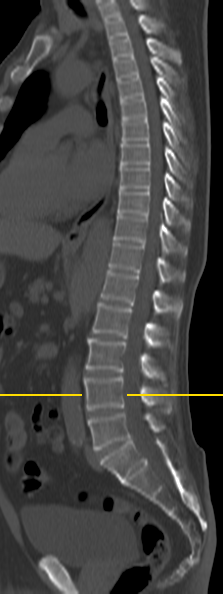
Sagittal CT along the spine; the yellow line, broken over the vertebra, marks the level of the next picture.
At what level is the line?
The slice is at L4.
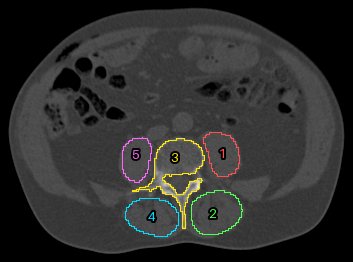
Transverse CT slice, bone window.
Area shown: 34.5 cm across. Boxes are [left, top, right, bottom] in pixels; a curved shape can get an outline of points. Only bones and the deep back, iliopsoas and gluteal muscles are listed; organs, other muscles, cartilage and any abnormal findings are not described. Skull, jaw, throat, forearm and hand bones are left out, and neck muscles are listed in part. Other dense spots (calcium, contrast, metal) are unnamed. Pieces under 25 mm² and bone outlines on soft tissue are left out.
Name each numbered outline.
1: left psoas muscle
2: left paraspinal muscles
3: L4
4: right paraspinal muscles
5: right psoas muscle